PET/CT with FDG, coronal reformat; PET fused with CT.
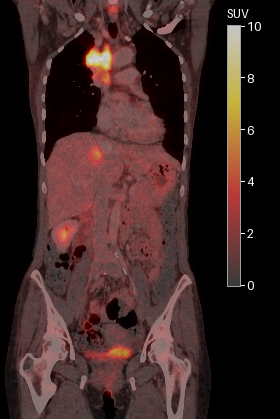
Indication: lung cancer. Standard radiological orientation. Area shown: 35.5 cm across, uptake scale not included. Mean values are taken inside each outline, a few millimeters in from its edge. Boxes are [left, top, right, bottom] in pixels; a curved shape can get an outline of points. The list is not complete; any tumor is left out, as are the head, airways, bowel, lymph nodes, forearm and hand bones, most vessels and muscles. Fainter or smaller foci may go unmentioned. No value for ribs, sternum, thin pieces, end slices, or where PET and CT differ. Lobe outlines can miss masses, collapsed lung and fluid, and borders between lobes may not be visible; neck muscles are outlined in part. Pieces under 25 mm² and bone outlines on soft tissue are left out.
The plane lies in the middle of the trunk.
Anatomy and uptake:
- Urinary bladder: [115, 350, 128, 356]
- Right kidney: [50, 219, 77, 251]; SUVmean about 2.7
- Liver: [46, 132, 174, 225]; SUVmean about 1.7
- Left lower lobe: [163, 113, 183, 161]; SUVmean about 0.3
- Right lower lobe: [43, 91, 97, 159]; SUVmean about 0.3
- Right middle lobe: [46, 79, 99, 105]; SUVmean about 0.3
- Left upper lobe: [133, 27, 183, 116]; SUVmean about 0.3
- Right upper lobe: [46, 31, 90, 84]; SUVmean about 0.2
- Pancreas: [130, 177, 150, 203]; SUVmean about 1.8
- Stomach: [149, 160, 175, 204]; SUVmean about 2.0
- Myocardium: outline 140,106 147,106 161,119 164,131 153,142 137,142 124,133 126,129 140,138 150,138 156,135 156,121 148,113 140,109
- Left atrium: [109, 91, 137, 127]; SUVmean about 1.1
- Right atrium: [97, 100, 116, 131]; SUVmean about 1.1
- Left ventricle: [126, 109, 156, 137]; SUVmean about 1.4
- Aorta: [109, 198, 120, 243] and [112, 47, 133, 66]; SUVmean about 1.2
- Left iliac artery: outline 116,250 119,250 127,267 132,280 134,294 129,277 124,273 123,265 115,253
- Left iliac vein: [107, 252, 122, 278] and [135, 304, 143, 320]
- Right iliac vein: [88, 256, 101, 283] and [76, 293, 85, 316]; SUVmean about 1.1
- Inferior vena cava: [91, 186, 108, 253] and [107, 140, 110, 143]; SUVmean about 1.2
- Portal and splenic vein: [73, 180, 89, 185] and [129, 184, 136, 193]
- Pulmonary artery: [110, 67, 136, 84]; SUVmean about 1.3
- Left gluteus medius: [179, 286, 195, 352]; SUVmean about 0.7
- Right gluteus medius: [18, 282, 39, 354]; SUVmean about 0.7
- Left gluteus minimus: [170, 304, 184, 352]; SUVmean about 0.8
- Right gluteus minimus: outline 41,295 45,299 47,322 40,341 33,351 29,352 27,351 34,341 39,322; SUVmean about 0.8
- Left iliopsoas: outline 133,265 137,265 145,277 148,287 148,302 151,306 155,305 172,288 169,299 162,311 151,322 145,316 135,297 132,279; SUVmean about 0.7
- Right iliopsoas: outline 87,249 90,250 90,261 84,292 69,320 65,321 55,307 48,290 58,297 63,298 66,296 74,265; SUVmean about 0.7
- Left ilium and acetabulum: outline 184,274 190,282 186,283 178,293 169,313 169,335 172,339 169,343 157,341 148,345 145,348 145,359 141,363 140,355 151,325 166,307 168,300; SUVmean about 1.3
- Left inferior pubic (ischiopubic) ramus: [128, 377, 134, 389]
- Right ilium and acetabulum: outline 34,269 38,270 45,290 64,322 73,350 73,359 69,356 69,349 61,341 56,339 49,339 48,341 43,337 48,329 48,305 46,304 43,290 30,275; SUVmean about 1.2
- Right inferior pubic (ischiopubic) ramus: [79, 375, 85, 388]
- Left clavicle: [144, 9, 151, 16]
- Right clavicle: [75, 13, 83, 20]
- Left femur: [148, 340, 190, 418]; SUVmean about 1.0
- Right femur: [20, 338, 66, 414]; SUVmean about 0.9
- Vertebra: [107, 0, 118, 3]
- Right ribs: [75, 29, 82, 36] and [58, 46, 62, 51] and [47, 59, 51, 67] and [43, 76, 46, 83] and [41, 94, 44, 100] and [41, 109, 45, 118] and [42, 131, 45, 141] and [40, 153, 44, 163] and [42, 182, 45, 191]
- Left ribs: [144, 24, 150, 30] and [165, 41, 170, 46] and [178, 56, 181, 62] and [182, 74, 184, 80] and [184, 94, 186, 100] and [184, 111, 186, 121] and [183, 134, 186, 143] and [182, 156, 184, 168] and [180, 185, 183, 194]
On PET there is increased uptake at [107, 347, 129, 356], in or next to the urinary bladder (peak SUV 6.2 in this picture). Increased uptake in or close to the right kidney lies at [60, 229, 69, 239]; peak SUV 5.6 in this picture.
An area of increased uptake lies in the chest, right of the midline, next to the right upper lobe, covering [83, 42, 111, 83]; peak over SUV 10, where the scale ends. Focal uptake in the lower neck, near the midline, next to the spine, at [108, 6, 117, 12]: peak SUV 3.9 in this picture.
There is also increased uptake at [91, 149, 100, 159] (peak SUV 5.5 in this picture).